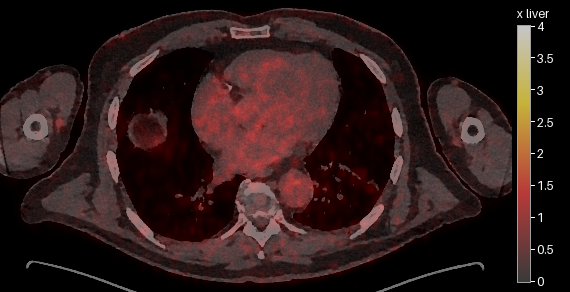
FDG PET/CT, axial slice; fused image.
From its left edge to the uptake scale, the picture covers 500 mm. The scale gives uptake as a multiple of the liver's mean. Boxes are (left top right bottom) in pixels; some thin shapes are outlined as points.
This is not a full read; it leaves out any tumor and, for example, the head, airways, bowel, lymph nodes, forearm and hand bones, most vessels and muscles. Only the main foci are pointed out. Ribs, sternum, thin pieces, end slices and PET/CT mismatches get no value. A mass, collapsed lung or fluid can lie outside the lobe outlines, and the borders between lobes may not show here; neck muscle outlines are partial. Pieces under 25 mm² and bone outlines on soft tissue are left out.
Chest.
| Structure | Location | Uptake |
|---|---|---|
| left lower lobe | (295 144 393 230) | mean uptake 0.3 times the liver's |
| right lower lobe | (133 148 243 241) | mean uptake 0.2 times the liver's |
| right middle lobe | (116 47 209 204) | mean uptake 0.1 times the liver's |
| left upper lobe | (319 48 393 146) | mean uptake 0.2 times the liver's |
| myocardium | outline 308,52 319,52 336,68 339,105 327,130 316,139 297,142 298,137 320,121 328,105 329,80 324,69 314,61 303,62 291,75 287,90 279,99 263,101 263,97 281,71 298,55 | mean uptake 0.4 times the liver's |
| left atrium | (224 126 293 171) | mean uptake 0.8 times the liver's |
| right atrium | (191 82 239 147) | mean uptake 0.8 times the liver's |
| left ventricle | (260 62 328 139) | mean uptake 0.6 times the liver's |
| right ventricle | (224 49 300 98) | mean uptake 0.6 times the liver's |
| aorta | (279 168 312 207) | mean uptake 0.9 times the liver's |
| left deep back muscles | (268 234 316 258) | mean uptake 0.4 times the liver's |
| right deep back muscles | (211 236 257 261) | mean uptake 0.4 times the liver's |
| left humerus | (462 118 484 143) | mean uptake 0.2 times the liver's |
| right humerus | (23 114 46 140) | mean uptake 0.2 times the liver's |
| sternum | (230 25 270 38) | - |
| vertebrae (parts of two levels) | (241 182 277 207) and (244 211 257 230) and (264 211 278 229) and (245 228 278 246) | - |
| right ribs | (131 49 159 73) and (109 95 119 127) and (106 149 117 181) and (126 206 159 244) and (217 214 244 239) | - |
| left ribs | (360 54 384 81) and (392 106 400 134) and (391 155 402 182) and outline 380,203 384,203 384,208 377,218 364,231 361,231 356,236 351,236 363,225 361,220 and (277 211 309 234) | - |